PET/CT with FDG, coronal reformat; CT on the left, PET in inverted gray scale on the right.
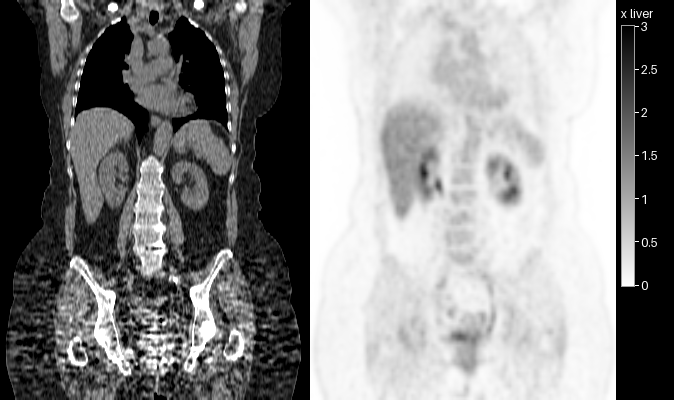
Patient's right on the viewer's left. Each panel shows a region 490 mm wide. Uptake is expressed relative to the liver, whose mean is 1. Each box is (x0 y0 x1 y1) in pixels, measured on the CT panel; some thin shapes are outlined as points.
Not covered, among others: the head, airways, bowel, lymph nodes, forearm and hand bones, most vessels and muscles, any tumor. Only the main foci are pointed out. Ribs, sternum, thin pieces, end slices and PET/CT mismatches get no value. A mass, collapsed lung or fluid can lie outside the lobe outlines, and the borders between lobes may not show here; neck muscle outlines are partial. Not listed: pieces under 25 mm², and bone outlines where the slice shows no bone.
The plane lies in the middle of the trunk.
Right adrenal gland: (124 137 129 143). Left kidney, (171 159 208 211), mean uptake 1.2 times the liver's. Right kidney, (98 150 129 208), mean uptake 1.3 times the liver's. Liver (71 106 133 224): here 1.1 times the whole liver's mean. Left lower lobe, (173 94 227 130), mean uptake 0.3 times the liver's. Right lower lobe outline 86,87 105,87 106,91 130,91 130,93 132,94 133,102 137,103 138,106 142,106 144,111 147,112 146,127 145,130 142,131 140,140 134,122 131,121 131,119 128,118 127,115 124,115 123,111 118,111 118,109 113,108 112,105 90,105 89,108 81,108 80,111 76,112 76,115 76,106 80,91 85,91: mean uptake 0.4 times the liver's. The right middle lobe is at (80 75 127 90), mean uptake 0.3 times the liver's. Left upper lobe (168 19 224 96): mean uptake 0.3 times the liver's. Right upper lobe, (81 19 132 77), mean uptake 0.3 times the liver's. Spleen, (174 119 230 174), mean uptake 0.5 times the liver's. Left thyroid lobe at (160 16 162 21). Right thyroid lobe: (141 9 148 18). Myocardium: (179 97 191 111). Left atrium (139 84 176 111): mean uptake 0.7 times the liver's. Aorta, (154 122 172 155) and (148 37 167 52), mean uptake 0.8 times the liver's. Left iliac vein: (165 262 180 280). Pulmonary artery, (131 56 171 80), mean uptake 0.7 times the liver's. Left gluteus maximus: (234 375 239 386). The left gluteus medius is at (216 259 250 327), mean uptake 0.3 times the liver's. The right gluteus medius is at (57 272 87 340), mean uptake 0.4 times the liver's. The left gluteus minimus is at (212 297 224 324). The right gluteus minimus is at (83 291 96 333). Left psoas, (164 194 182 255), mean uptake 0.2 times the liver's. The left iliacus is at (190 262 213 283), mean uptake 0.3 times the liver's. The right psoas is at (119 187 134 255), mean uptake 0.3 times the liver's. Right iliacus at (94 272 113 290). Left ilium, acetabulum and ischium outline 220,250 230,250 232,255 231,258 227,258 223,262 222,268 219,269 211,281 208,291 208,308 213,319 214,330 201,352 194,359 191,371 185,371 183,359 184,356 189,355 192,346 192,328 195,318 195,306 190,296 190,287 194,287 195,284 202,284 209,277: mean uptake 0.5 times the liver's. The right ilium, acetabulum and ischium are at outline 75,256 85,262 93,280 102,287 103,291 112,291 114,294 112,321 115,325 121,355 129,362 130,374 123,374 117,362 108,358 104,347 98,343 94,333 98,315 98,303 92,287 89,286 83,275 76,271 75,268 70,268 71,259 74,259, mean uptake 0.6 times the liver's. Left clavicle: (195 0 203 8). Right clavicle: (108 3 116 11). Left femur, (224 331 244 358), mean uptake 0.3 times the liver's. Right femur (68 337 87 365): mean uptake 0.3 times the liver's. Left humerus at (236 0 245 11). Right humerus, (61 0 77 21), mean uptake 0.4 times the liver's. The vertebrae (parts of six levels) are at (142 156 158 165) and (138 169 163 186) and (135 191 162 208) and (134 209 162 227) and (133 228 162 249) and (138 250 164 268), mean uptake 0.7 times the liver's. Right ribs at (112 19 119 24) and (98 28 103 36) and (86 44 91 52) and (81 59 85 65) and (78 69 81 74) and (75 81 79 90) and (73 97 76 105) and (71 119 73 124) and (67 141 69 149) and (67 169 71 177). The left ribs are at (189 19 197 27) and (206 31 211 40) and (216 47 220 52) and (220 59 224 65) and (224 72 227 77) and (225 87 229 96) and (226 103 230 111) and (228 122 230 130) and (232 144 235 152) and (230 175 233 180).
Increased uptake in or close to the left kidney lies at (202 191 204 193); peak uptake 2.0 times the liver's mean. On PET there is increased uptake at (111 166 116 177) and (127 184 129 186), in or next to the right kidney (highest among them: peak uptake 2.7 times the liver's mean).